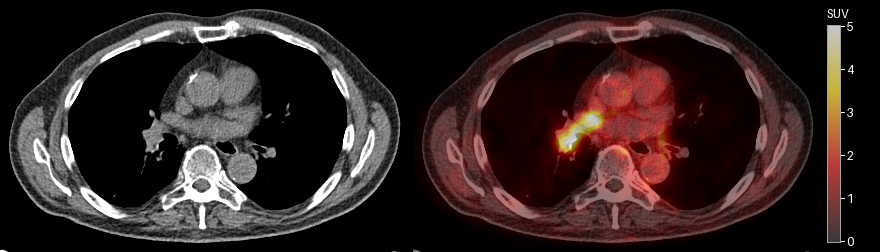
18F-FDG PET/CT, axial view; left: CT; right: fused PET/CT.
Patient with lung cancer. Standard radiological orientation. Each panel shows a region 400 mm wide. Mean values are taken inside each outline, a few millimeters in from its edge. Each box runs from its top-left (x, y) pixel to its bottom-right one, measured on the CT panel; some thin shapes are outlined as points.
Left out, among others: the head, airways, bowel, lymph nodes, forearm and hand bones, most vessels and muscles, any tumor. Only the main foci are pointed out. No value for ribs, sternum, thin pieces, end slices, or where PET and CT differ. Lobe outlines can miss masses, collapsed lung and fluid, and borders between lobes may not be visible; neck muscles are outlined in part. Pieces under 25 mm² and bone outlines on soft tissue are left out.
Chest.
On this slice:
Left lower lobe: (239, 140) to (337, 209); SUVmean 0.3
Right lower lobe: (70, 133) to (183, 206); SUVmean 0.4
Right middle lobe: (68, 82) to (163, 139); SUVmean 0.3
Left upper lobe: (210, 36) to (346, 155); SUVmean 0.2
Right upper lobe: (84, 43) to (200, 89); SUVmean 0.2
Left atrium: (196, 119) to (231, 135)
Aorta: (185, 71) to (220, 105) and (227, 153) to (257, 184); SUVmean 1.6
Pulmonary artery: (222, 68) to (254, 102); SUVmean 1.5
Left deep back muscles: (207, 205) to (247, 226); SUVmean 0.5
Right deep back muscles: (155, 203) to (195, 226); SUVmean 0.5
Left scapula: outline (371, 130) (374, 135) (371, 152) (358, 172) (352, 176) (351, 173) (360, 159)
Right scapula: outline (35, 140) (39, 141) (48, 154) (52, 175) (70, 191) (70, 194) (64, 192) (54, 182) (47, 165) (36, 159) (33, 149); SUVmean 0.8
Sternum: (194, 23) to (230, 42)
Vertebrae (parts of two levels): (162, 145) to (240, 209) and (199, 205) to (204, 227); SUVmean 0.8
Right ribs: (101, 40) to (138, 62) and (65, 80) to (81, 107) and (61, 136) to (74, 169) and (176, 173) to (182, 184) and outline (82, 188) (94, 193) (118, 213) (126, 216) (115, 218) (102, 212) (85, 198)
Left ribs: (275, 33) to (317, 53) and (333, 71) to (348, 98) and (342, 125) to (352, 152) and (220, 172) to (246, 203) and outline (338, 173) (334, 187) (317, 204) (305, 210) (313, 201) (313, 197) (319, 188) (330, 177)
A focus of increased uptake lies in the chest, right of the midline, next to the right lower lobe, at (144, 111) to (183, 150); peak above SUV 5, the top of the scale.